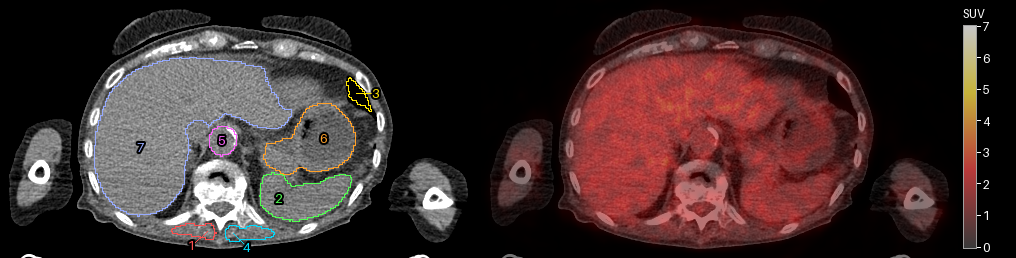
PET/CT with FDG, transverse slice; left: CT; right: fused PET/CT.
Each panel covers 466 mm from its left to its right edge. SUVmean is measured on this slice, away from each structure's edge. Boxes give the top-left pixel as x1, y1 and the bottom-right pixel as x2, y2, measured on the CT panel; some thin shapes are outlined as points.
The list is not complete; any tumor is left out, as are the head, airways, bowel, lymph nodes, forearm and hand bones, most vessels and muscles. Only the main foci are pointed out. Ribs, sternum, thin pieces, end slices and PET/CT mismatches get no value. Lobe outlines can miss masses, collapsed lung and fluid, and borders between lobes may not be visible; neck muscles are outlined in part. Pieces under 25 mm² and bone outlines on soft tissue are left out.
Level of the lung bases and upper abdomen.
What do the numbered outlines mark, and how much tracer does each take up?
1: right deep back muscles, SUVmean about 1.2
2: spleen, SUVmean about 1.8
3: left upper lobe
4: left deep back muscles, SUVmean about 1.1
5: aorta, SUVmean about 1.8
6: stomach, SUVmean about 1.4
7: liver, SUVmean about 2.1
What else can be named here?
Right adrenal gland: x1=188 y1=149 x2=193 y2=160
Inferior vena cava: x1=186 y1=121 x2=207 y2=139; SUVmean about 2.0
Left humerus: x1=423 y1=187 x2=451 y2=209; SUVmean about 0.5
Right humerus: x1=29 y1=160 x2=49 y2=183; SUVmean about 0.5
Sternum: x1=236 y1=41 x2=255 y2=47
Vertebrae (parts of two levels): x1=197 y1=160 x2=230 y2=171 and x1=194 y1=178 x2=248 y2=230; SUVmean about 1.7
Right ribs: x1=106 y1=68 x2=124 y2=87 and x1=91 y1=108 x2=99 y2=124 and x1=85 y1=140 x2=91 y2=156 and x1=89 y1=172 x2=97 y2=191 and x1=165 y1=206 x2=198 y2=224 and x1=115 y1=212 x2=131 y2=224
Left ribs: x1=356 y1=72 x2=368 y2=91 and x1=377 y1=112 x2=384 y2=130 and x1=374 y1=149 x2=379 y2=165 and x1=349 y1=183 x2=362 y2=204 and x1=245 y1=205 x2=264 y2=224 and x1=300 y1=223 x2=316 y2=233